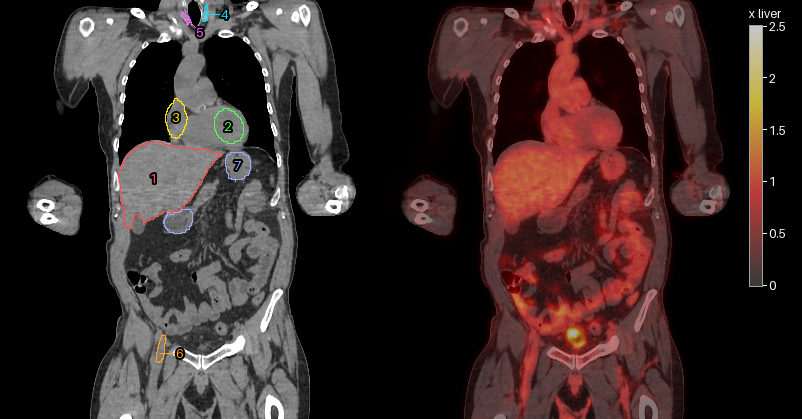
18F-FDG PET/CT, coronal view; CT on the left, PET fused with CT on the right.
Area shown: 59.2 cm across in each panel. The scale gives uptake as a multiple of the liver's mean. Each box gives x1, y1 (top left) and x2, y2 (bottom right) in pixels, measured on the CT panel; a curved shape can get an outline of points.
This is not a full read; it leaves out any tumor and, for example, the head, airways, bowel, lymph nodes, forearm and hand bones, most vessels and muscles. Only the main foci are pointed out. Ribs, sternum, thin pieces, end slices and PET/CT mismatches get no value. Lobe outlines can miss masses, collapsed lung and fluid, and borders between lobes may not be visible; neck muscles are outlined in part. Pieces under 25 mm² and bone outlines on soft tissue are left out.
The plane lies in the front part of the trunk.
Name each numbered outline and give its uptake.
1: liver, mean uptake on this slice 1.0 times the whole liver's mean
2: left ventricle, mean uptake 0.8 times the liver's
3: right atrium, mean uptake 0.8 times the liver's
4: left thyroid lobe
5: right thyroid lobe
6: right external iliac or femoral vein, mean uptake 0.8 times the liver's
7: stomach, mean uptake 0.6 times the liver's
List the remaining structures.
Gallbladder: x1=131 y1=215 x2=144 y2=235; mean uptake 0.5 times the liver's
Left lower lobe: x1=245 y1=117 x2=274 y2=159; mean uptake 0.1 times the liver's
Right lower lobe: x1=119 y1=126 x2=167 y2=162; mean uptake 0.1 times the liver's
Right middle lobe: x1=122 y1=98 x2=172 y2=135; mean uptake 0.2 times the liver's
Left upper lobe: x1=204 y1=38 x2=267 y2=125; mean uptake 0.1 times the liver's
Right upper lobe: x1=126 y1=42 x2=180 y2=100; mean uptake 0.1 times the liver's
Pancreas: x1=191 y1=182 x2=217 y2=211; mean uptake 0.6 times the liver's
Myocardium: outline 214,104 231,104 244,114 249,131 246,140 240,146 221,147 209,137 204,125 203,114 210,105; mean uptake 0.6 times the liver's
Right ventricle: x1=180 y1=114 x2=216 y2=147; mean uptake 0.9 times the liver's
Aorta: x1=174 y1=56 x2=204 y2=112; mean uptake 0.9 times the liver's
Left iliac or femoral artery: x1=234 y1=322 x2=240 y2=327
Right femoral artery: x1=150 y1=350 x2=155 y2=362
Right external iliac or femoral artery: x1=156 y1=330 x2=161 y2=342
Left external iliac or femoral vein: x1=232 y1=327 x2=238 y2=337
Main pulmonary artery: x1=197 y1=78 x2=215 y2=106; mean uptake 0.9 times the liver's
Left gluteus minimus: x1=271 y1=303 x2=281 y2=332
Left iliopsoas: outline 267,299 270,299 270,302 260,319 259,327 257,328 257,340 255,345 251,345 242,332 242,324 and x1=253 y1=350 x2=269 y2=376; mean uptake 0.2 times the liver's
Right iliopsoas: x1=132 y1=318 x2=154 y2=356; mean uptake 0.2 times the liver's
Left acetabulum and pubic bone: outline 238,335 243,335 243,348 238,349 237,352 231,355 223,356 204,370 203,356 213,353 225,344 233,343; mean uptake 0.6 times the liver's
Left ilium: outline 277,289 282,290 282,293 274,303 271,317 265,329 261,332 262,319 270,305 273,293; mean uptake 0.4 times the liver's
Right pubic bone: x1=173 y1=347 x2=199 y2=368; mean uptake 0.6 times the liver's
Left clavicle: x1=247 y1=1 x2=256 y2=11
Right clavicle: x1=131 y1=7 x2=143 y2=18 and x1=170 y1=25 x2=180 y2=33
Left femur: x1=265 y1=394 x2=283 y2=418; mean uptake 0.1 times the liver's
Right femur: x1=120 y1=413 x2=131 y2=418
Left humerus: x1=291 y1=4 x2=309 y2=25
Right humerus: x1=79 y1=18 x2=93 y2=37
Left scapula: x1=277 y1=9 x2=281 y2=14
Right scapula: x1=107 y1=18 x2=112 y2=24
Right ribs: x1=158 y1=34 x2=169 y2=41 and x1=142 y1=41 x2=147 y2=47 and x1=130 y1=60 x2=135 y2=66 and x1=122 y1=76 x2=127 y2=84 and x1=120 y1=94 x2=125 y2=103 and x1=119 y1=114 x2=124 y2=124 and x1=115 y1=138 x2=118 y2=150 and x1=113 y1=171 x2=118 y2=189
Left ribs: x1=219 y1=31 x2=233 y2=37 and x1=244 y1=37 x2=249 y2=43 and x1=255 y1=53 x2=260 y2=59 and x1=262 y1=69 x2=266 y2=75 and x1=265 y1=84 x2=269 y2=91 and x1=267 y1=103 x2=272 y2=113 and x1=272 y1=125 x2=276 y2=135 and x1=276 y1=154 x2=280 y2=166 and x1=272 y1=189 x2=279 y2=204
There is increased uptake at x1=194 y1=330 x2=203 y2=336 (peak above 2.5 times the liver's mean, the top of the scale).